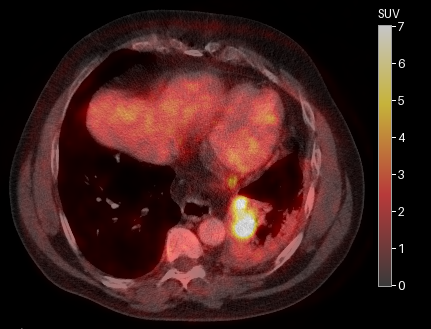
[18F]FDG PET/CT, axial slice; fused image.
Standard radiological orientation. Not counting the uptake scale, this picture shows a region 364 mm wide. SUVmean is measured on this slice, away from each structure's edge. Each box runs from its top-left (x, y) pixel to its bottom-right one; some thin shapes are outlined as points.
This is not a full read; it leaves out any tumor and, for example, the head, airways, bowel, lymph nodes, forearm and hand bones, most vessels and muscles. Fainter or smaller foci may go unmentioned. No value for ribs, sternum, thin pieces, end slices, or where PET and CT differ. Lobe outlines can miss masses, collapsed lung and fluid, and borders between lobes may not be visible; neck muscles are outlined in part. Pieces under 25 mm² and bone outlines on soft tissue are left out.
Lower chest and upper abdomen.
Liver (86, 70) to (221, 160): SUVmean about 2.8. Left lower lobe (240, 154) to (301, 207) and (267, 213) to (281, 221): SUVmean about 0.6. Right lower lobe (58, 136) to (179, 277): SUVmean about 0.4. The right middle lobe is at outline (121, 53) (137, 53) (144, 58) (129, 61) (96, 85) (88, 96) (82, 121) (87, 135) (75, 138) (60, 154) (61, 127) (80, 85) (109, 59). Myocardium, (202, 89) to (282, 172), SUVmean about 2.5. Left ventricle, (217, 99) to (270, 157), SUVmean about 2.6. Right ventricle, (214, 82) to (256, 114), SUVmean about 1.4. Aorta, (198, 218) to (224, 245), SUVmean about 2.0. Inferior vena cava (148, 139) to (177, 163): SUVmean about 2.1. Left deep back muscles, (189, 278) to (234, 298), SUVmean about 0.9. Right deep back muscles (135, 281) to (179, 305): SUVmean about 0.9. Sternum at (187, 49) to (199, 55). Vertebra (166, 229) to (201, 260) and (160, 267) to (204, 286): SUVmean about 2.4. Right ribs: (50, 141) to (57, 168) and (60, 213) to (76, 249) and (101, 276) to (131, 288). The left ribs are at (302, 105) to (313, 124) and (312, 144) to (321, 169) and (306, 187) to (313, 212) and (272, 233) to (302, 271).
A focus of increased uptake lies in the lower chest or upper abdomen, left of the midline, at (230, 195) to (257, 241); peak over SUV 7, where the scale ends.